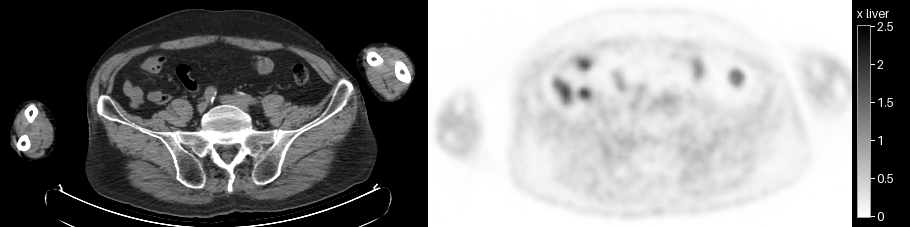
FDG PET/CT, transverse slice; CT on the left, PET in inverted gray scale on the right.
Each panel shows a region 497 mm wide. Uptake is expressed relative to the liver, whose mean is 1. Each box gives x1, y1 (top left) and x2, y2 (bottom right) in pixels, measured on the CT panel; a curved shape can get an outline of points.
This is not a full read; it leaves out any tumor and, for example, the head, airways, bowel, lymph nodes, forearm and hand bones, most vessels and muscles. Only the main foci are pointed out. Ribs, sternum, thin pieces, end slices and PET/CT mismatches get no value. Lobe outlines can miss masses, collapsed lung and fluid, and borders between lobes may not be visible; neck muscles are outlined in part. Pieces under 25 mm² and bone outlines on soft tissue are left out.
Pelvis.
| Structure | Location | Uptake |
|---|---|---|
| left iliac artery | x1=236 y1=92 x2=257 y2=105 | - |
| right iliac artery | x1=204 y1=87 x2=215 y2=100 | - |
| left iliac vein | x1=221 y1=95 x2=248 y2=111 | - |
| right iliac vein | x1=197 y1=101 x2=207 y2=113 | - |
| left deep back muscles | x1=235 y1=168 x2=254 y2=193 | mean uptake 0.3 times the liver's |
| right deep back muscles | x1=205 y1=168 x2=225 y2=193 | mean uptake 0.3 times the liver's |
| left gluteus maximus | x1=266 y1=149 x2=332 y2=198 | mean uptake 0.3 times the liver's |
| right gluteus maximus | x1=126 y1=161 x2=187 y2=201 | mean uptake 0.3 times the liver's |
| left gluteus medius | outline 352,101 355,104 354,117 340,137 311,150 292,163 286,162 289,150 300,137 334,118 | mean uptake 0.4 times the liver's |
| right gluteus medius | x1=103 y1=120 x2=171 y2=168 | mean uptake 0.4 times the liver's |
| left iliopsoas | x1=261 y1=92 x2=330 y2=128 | mean uptake 0.3 times the liver's |
| right iliopsoas | x1=126 y1=99 x2=191 y2=130 | mean uptake 0.5 times the liver's |
| left ilium | outline 341,80 352,86 342,108 295,137 284,154 279,174 267,183 257,184 252,178 253,170 275,142 277,132 296,130 317,119 329,106 | mean uptake 0.5 times the liver's |
| right ilium | outline 101,96 109,97 120,113 135,124 152,131 175,133 179,145 199,164 205,178 203,185 192,188 177,179 173,156 159,138 101,115 97,110 | mean uptake 0.4 times the liver's |
| sacrum | outline 243,127 250,127 257,132 275,131 276,134 274,140 262,145 256,157 246,154 233,167 234,177 230,188 228,171 214,161 210,150 199,156 189,144 180,142 177,137 177,132 194,133 208,128 227,132 | mean uptake 0.5 times the liver's |
| vertebra | x1=202 y1=105 x2=249 y2=122 | - |